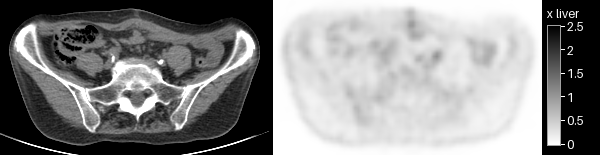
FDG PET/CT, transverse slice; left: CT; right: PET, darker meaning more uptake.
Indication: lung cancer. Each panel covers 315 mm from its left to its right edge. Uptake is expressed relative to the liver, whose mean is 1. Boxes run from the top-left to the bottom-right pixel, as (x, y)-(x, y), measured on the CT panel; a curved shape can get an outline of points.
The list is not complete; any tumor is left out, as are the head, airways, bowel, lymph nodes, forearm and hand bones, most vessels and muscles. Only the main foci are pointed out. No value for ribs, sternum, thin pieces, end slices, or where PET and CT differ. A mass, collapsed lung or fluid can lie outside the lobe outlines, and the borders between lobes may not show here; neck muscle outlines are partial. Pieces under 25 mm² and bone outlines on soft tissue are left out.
The slice passes through the pelvis.
Outlined structures:
- Left iliac artery: (157, 52)-(166, 63)
- Right iliac artery: (107, 48)-(117, 58)
- Left iliac vein: (145, 58)-(157, 69)
- Right iliac vein: (104, 59)-(112, 69)
- Left deep back muscles: (141, 112)-(169, 132); mean uptake 0.3 times the liver's
- Right deep back muscles: (101, 114)-(131, 133); mean uptake 0.3 times the liver's
- Left gluteus medius: outline (243, 64) (247, 66) (243, 73) (208, 109) (199, 116) (192, 116) (191, 110) (203, 90); mean uptake 0.3 times the liver's
- Right gluteus medius: outline (21, 59) (54, 80) (71, 97) (79, 111) (76, 120) (65, 117) (52, 106) (22, 66); mean uptake 0.3 times the liver's
- Left psoas: (166, 46)-(189, 72); mean uptake 0.3 times the liver's
- Left iliacus: (188, 70)-(214, 82)
- Right psoas: (77, 53)-(102, 73); mean uptake 0.3 times the liver's
- Right iliacus: (58, 72)-(81, 83)
- Left ilium: outline (240, 30) (253, 42) (251, 55) (241, 65) (205, 85) (189, 107) (185, 122) (181, 128) (176, 129) (171, 115) (179, 106) (186, 88) (208, 79) (230, 60) (237, 32); mean uptake 0.4 times the liver's
- Right ilium: outline (31, 24) (35, 25) (37, 48) (43, 62) (59, 76) (84, 90) (88, 102) (99, 117) (94, 131) (84, 125) (72, 93) (16, 49) (16, 37); mean uptake 0.5 times the liver's
- Sacrum: (85, 64)-(185, 119); mean uptake 0.5 times the liver's